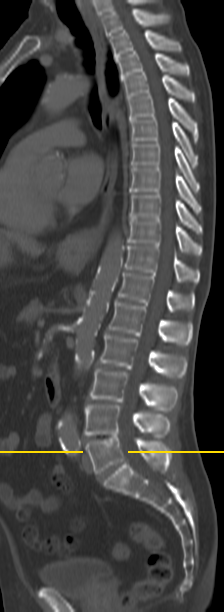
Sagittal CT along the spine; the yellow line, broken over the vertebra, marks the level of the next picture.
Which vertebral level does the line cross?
The line crosses the L5 vertebral body.
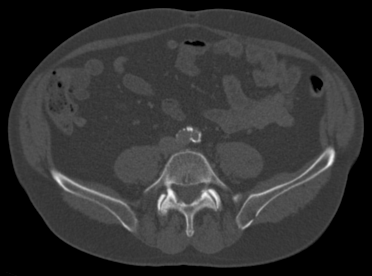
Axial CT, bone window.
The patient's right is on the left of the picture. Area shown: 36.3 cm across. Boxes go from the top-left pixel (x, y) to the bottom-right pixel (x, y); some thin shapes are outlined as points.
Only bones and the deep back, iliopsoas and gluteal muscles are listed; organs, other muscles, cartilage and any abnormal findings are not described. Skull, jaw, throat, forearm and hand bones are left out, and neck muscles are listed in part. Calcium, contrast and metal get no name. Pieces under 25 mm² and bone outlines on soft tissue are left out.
On this slice:
- L5 vertebra: outline (185, 150) (201, 153) (215, 176) (226, 186) (222, 188) (212, 182) (169, 184) (178, 203) (191, 204) (206, 192) (217, 207) (204, 206) (194, 213) (191, 236) (187, 236) (185, 231) (187, 221) (183, 212) (174, 208) (161, 211) (169, 194) (168, 186) (161, 185) (154, 192) (145, 192) (161, 176) (172, 155)
- Left ilium: outline (327, 146) (332, 146) (335, 152) (328, 168) (308, 182) (270, 200) (246, 228) (238, 228) (236, 215) (249, 195) (298, 177)
- Right ilium: outline (52, 167) (82, 186) (128, 204) (137, 218) (135, 231) (125, 228) (111, 211) (98, 203) (62, 188) (53, 179)
- Sacrum: (232, 193) to (240, 202)
- Left deep back muscles: (198, 213) to (235, 251)
- Right deep back muscles: (141, 210) to (183, 251)
- Left gluteus medius: outline (324, 172) (328, 172) (328, 182) (311, 202) (283, 219) (258, 222) (259, 213) (265, 207)
- Right gluteus medius: (59, 192) to (115, 225)
- Left psoas: (218, 143) to (260, 176)
- Left iliacus: (253, 181) to (269, 189)
- Right psoas: (116, 146) to (160, 182)
- Right iliacus: (99, 186) to (112, 192)